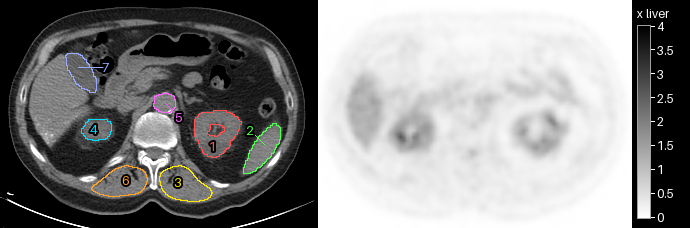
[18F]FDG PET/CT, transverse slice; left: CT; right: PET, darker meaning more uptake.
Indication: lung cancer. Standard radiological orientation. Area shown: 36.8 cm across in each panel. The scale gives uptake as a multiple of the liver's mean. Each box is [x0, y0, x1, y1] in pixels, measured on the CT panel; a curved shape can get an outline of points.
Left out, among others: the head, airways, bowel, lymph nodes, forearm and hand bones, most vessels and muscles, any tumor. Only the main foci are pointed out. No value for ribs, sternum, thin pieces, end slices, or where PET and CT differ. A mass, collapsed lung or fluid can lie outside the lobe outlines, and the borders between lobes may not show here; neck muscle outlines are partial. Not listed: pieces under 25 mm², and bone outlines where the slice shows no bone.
Abdomen.
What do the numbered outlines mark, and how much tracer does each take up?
1: left kidney, mean uptake 1.1 times the liver's
2: spleen
3: left deep back muscles, mean uptake 0.3 times the liver's
4: right kidney, mean uptake 1.3 times the liver's
5: aorta, mean uptake 0.9 times the liver's
6: right deep back muscles, mean uptake 0.3 times the liver's
7: gallbladder, mean uptake 0.3 times the liver's
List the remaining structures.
Left adrenal gland: [185, 98, 200, 103]
Liver: [29, 54, 88, 145]; mean uptake on this slice 0.9 times the whole liver's mean
Pancreas: [130, 67, 164, 89]; mean uptake 0.4 times the liver's
Stomach: [119, 32, 212, 74]; mean uptake 0.2 times the liver's
Inferior vena cava: [117, 96, 139, 112]; mean uptake 0.7 times the liver's
Portal and splenic vein: [140, 82, 151, 90] and [154, 73, 164, 79]
Vertebrae (parts of two levels): [137, 113, 168, 125] and [141, 138, 175, 148] and [138, 151, 144, 160] and outline 144,157 152,161 165,160 165,163 156,171 156,187 154,189 150,186 152,181 150,170 142,163
Right ribs: [20, 87, 25, 101] and [31, 146, 43, 161] and [110, 157, 121, 165] and [80, 177, 95, 181]
Left ribs: [286, 93, 293, 108] and [269, 152, 279, 166] and [211, 181, 227, 186]
Increased uptake in or close to the right kidney lies at [79, 132, 86, 141]; peak uptake 2.6 times the liver's mean.